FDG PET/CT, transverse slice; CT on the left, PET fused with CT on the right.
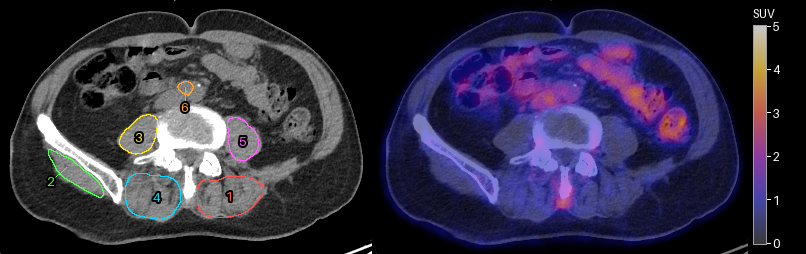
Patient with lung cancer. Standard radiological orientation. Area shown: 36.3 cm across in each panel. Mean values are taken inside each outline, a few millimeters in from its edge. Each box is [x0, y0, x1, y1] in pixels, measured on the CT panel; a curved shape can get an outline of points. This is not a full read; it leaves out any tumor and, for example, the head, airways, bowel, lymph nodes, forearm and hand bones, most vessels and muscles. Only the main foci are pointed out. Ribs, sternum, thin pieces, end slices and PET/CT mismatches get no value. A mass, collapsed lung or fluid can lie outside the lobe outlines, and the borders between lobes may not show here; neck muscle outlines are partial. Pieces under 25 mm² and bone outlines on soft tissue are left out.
Level of the iliac crests.
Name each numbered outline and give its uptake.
1: left deep back muscles, SUVmean about 0.7
2: right gluteus medius, SUVmean about 0.7
3: right psoas, SUVmean about 0.5
4: right deep back muscles, SUVmean about 0.9
5: left psoas, SUVmean about 0.6
6: right common iliac artery
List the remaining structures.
Left common iliac artery: [192, 89, 201, 100]
Right ilium: outline 40,115 46,116 70,145 120,180 117,202 92,173 46,141 37,124; SUVmean about 1.0
Vertebrae (parts of two levels): outline 199,108 212,111 224,123 225,135 216,147 212,146 213,126 192,110 and outline 160,125 172,138 195,146 173,148 174,157 165,167 152,160 135,163 137,158 160,147 157,136 and [204, 153, 220, 175] and [168, 159, 180, 170] and [200, 161, 213, 175] and [185, 168, 191, 194] and [186, 186, 192, 196]; SUVmean about 1.2